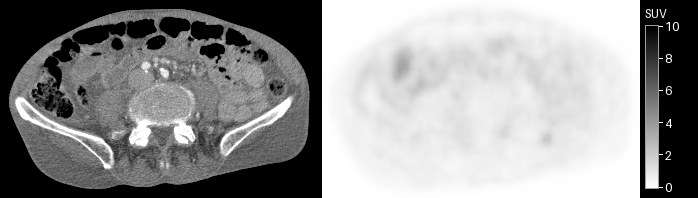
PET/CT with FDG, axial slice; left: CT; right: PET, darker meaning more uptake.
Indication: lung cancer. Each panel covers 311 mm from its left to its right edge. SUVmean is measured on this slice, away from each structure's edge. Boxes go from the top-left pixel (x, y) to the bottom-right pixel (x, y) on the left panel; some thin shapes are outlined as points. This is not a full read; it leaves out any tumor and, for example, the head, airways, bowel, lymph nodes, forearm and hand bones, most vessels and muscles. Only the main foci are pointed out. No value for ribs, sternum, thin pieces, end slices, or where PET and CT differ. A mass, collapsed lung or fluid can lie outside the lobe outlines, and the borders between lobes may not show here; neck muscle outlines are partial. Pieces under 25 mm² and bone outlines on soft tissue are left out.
Level of the iliac crests.
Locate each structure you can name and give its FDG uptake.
[{"structure": "left common iliac artery", "location": "(159, 68) to (169, 77)"}, {"structure": "right common iliac artery", "location": "(141, 61) to (149, 71)"}, {"structure": "left common iliac vein", "location": "(145, 74) to (154, 80)"}, {"structure": "right common iliac vein", "location": "(130, 72) to (143, 85)"}, {"structure": "left deep back muscles", "location": "(172, 148) to (216, 181)", "uptake": "SUVmean about 0.5"}, {"structure": "right deep back muscles", "location": "(116, 148) to (158, 184)", "uptake": "SUVmean about 0.5"}, {"structure": "right gluteus medius", "location": "(47, 132) to (95, 165)", "uptake": "SUVmean about 0.6"}, {"structure": "left psoas", "location": "(192, 80) to (217, 117)", "uptake": "SUVmean about 0.7"}, {"structure": "right psoas", "location": "(96, 86) to (127, 125)", "uptake": "SUVmean about 0.8"}, {"structure": "left ilium", "location": "outline (290, 95) (291, 104) (281, 116) (250, 131) (226, 156) (221, 153) (219, 145) (227, 132) (266, 114)", "uptake": "SUVmean about 1.0"}, {"structure": "right ilium", "location": "outline (16, 97) (23, 97) (44, 117) (65, 128) (100, 137) (111, 148) (112, 167) (105, 168) (101, 160) (74, 137) (24, 119) (16, 108)", "uptake": "SUVmean about 0.7"}, {"structure": "vertebrae (parts of two levels)", "location": "outline (144, 118) (159, 122) (181, 120) (191, 126) (194, 141) (190, 141) (184, 134) (175, 133) (179, 125) (170, 122) (166, 125) (148, 124) (149, 134) (138, 137) (132, 144) (128, 137) (138, 125) (138, 120) and (112, 131) to (126, 137) and (176, 135) to (186, 142) and (136, 137) to (147, 145)", "uptake": "SUVmean about 1.2"}]